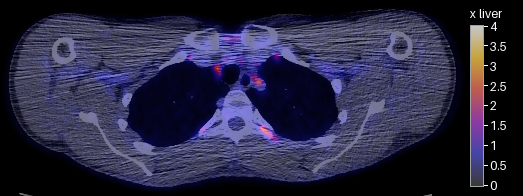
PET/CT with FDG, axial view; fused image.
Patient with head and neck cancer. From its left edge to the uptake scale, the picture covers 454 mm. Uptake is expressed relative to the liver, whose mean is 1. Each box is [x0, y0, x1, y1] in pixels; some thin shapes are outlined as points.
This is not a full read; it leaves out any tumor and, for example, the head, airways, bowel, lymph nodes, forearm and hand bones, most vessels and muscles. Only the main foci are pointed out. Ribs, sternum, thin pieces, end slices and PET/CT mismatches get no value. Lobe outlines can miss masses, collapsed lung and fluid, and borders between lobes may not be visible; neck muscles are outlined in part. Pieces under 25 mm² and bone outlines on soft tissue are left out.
Chest.
Left upper lobe [245, 57, 333, 139]: mean uptake 0.2 times the liver's. Right upper lobe [129, 63, 227, 145]: mean uptake 0.2 times the liver's. The left deep back muscles are at [241, 136, 271, 161], mean uptake 0.3 times the liver's. Right deep back muscles [198, 136, 234, 161]: mean uptake 0.3 times the liver's. The left clavicle is at [241, 26, 280, 49], mean uptake 0.5 times the liver's. Right clavicle [182, 31, 219, 52]: mean uptake 0.5 times the liver's. Left humerus, [386, 31, 411, 59], mean uptake 0.2 times the liver's. Right humerus, [52, 37, 75, 63], mean uptake 0.2 times the liver's. The left scapula is at outline 381,100 383,101 381,109 367,119 357,140 335,159 313,171 319,163 334,158 355,138 371,102. Right scapula at outline 81,112 94,113 109,143 129,158 141,162 150,174 147,175 132,160 114,152 99,130 81,118. The vertebrae (parts of two levels) are at [224, 90, 249, 104] and [206, 108, 269, 141]. The right ribs are at [161, 51, 186, 67] and [123, 94, 130, 104] and [199, 111, 220, 134] and [119, 120, 125, 129] and [135, 143, 152, 153]. The left ribs are at [282, 50, 307, 66] and [333, 80, 340, 91] and [339, 111, 346, 121] and [253, 111, 271, 129] and [315, 136, 334, 146].
There is a focus of increased uptake in the right lung field, in or next to the right upper lobe (peak uptake 2.5 times the liver's mean), at [213, 64, 220, 75]. There is a focus of increased uptake in the chest, left of the midline, next to the left upper lobe (peak uptake 2.5 times the liver's mean), at [252, 74, 262, 85]. A focus of increased uptake lies in the chest, left of the midline, next to the spine and a left rib, at [260, 126, 277, 141]; peak uptake 2.4 times the liver's mean. At the edge of a vertebra, degenerative change or muscle can take up FDG; infection, inflammation or a tumor can look the same.